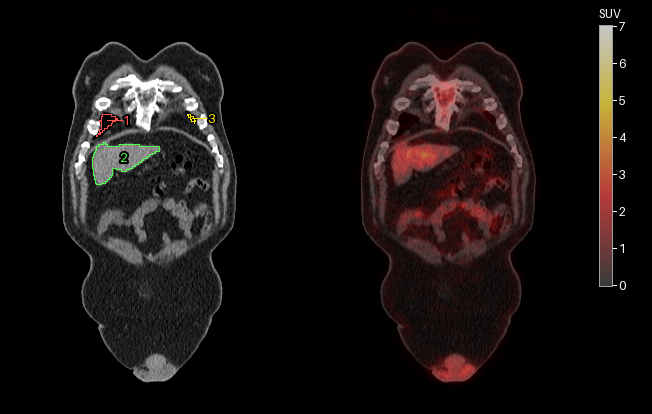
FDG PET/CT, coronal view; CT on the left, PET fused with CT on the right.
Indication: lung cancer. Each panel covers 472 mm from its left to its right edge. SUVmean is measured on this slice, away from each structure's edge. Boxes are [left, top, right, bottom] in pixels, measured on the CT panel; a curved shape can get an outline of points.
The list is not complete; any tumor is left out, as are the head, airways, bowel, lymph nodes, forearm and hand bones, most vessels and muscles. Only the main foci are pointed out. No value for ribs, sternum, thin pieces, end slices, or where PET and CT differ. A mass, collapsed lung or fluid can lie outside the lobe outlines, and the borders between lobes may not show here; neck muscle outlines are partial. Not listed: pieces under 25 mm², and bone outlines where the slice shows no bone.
The plane lies in the front part of the trunk.
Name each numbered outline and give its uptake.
1: right middle lobe
2: liver, SUVmean 2.1
3: left upper lobe
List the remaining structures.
Sternum: [132, 75, 157, 113]
Right ribs: [95, 97, 103, 110] and [87, 120, 92, 132]
Left ribs: [187, 99, 197, 110] and [203, 114, 206, 125]